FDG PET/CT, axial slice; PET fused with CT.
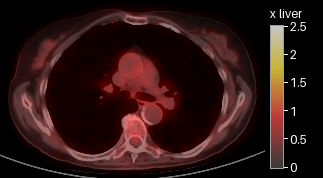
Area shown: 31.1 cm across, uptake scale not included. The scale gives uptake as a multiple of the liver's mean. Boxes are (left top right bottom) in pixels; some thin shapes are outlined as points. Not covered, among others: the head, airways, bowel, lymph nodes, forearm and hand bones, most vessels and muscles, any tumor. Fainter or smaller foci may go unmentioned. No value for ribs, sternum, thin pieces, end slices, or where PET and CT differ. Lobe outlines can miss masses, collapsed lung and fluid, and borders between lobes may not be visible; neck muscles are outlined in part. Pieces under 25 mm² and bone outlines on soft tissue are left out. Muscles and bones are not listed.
Chest.
| Structure | Location | Uptake |
|---|---|---|
| left lower lobe | (149 108 218 152) | mean uptake 0.1 times the liver's |
| right lower lobe | outline 128,99 134,99 136,109 127,112 119,120 121,132 111,147 102,152 88,153 78,151 68,144 | mean uptake 0.2 times the liver's |
| left upper lobe | (136 25 222 112) | mean uptake 0.1 times the liver's |
| right upper lobe | (46 22 136 143) | mean uptake 0.1 times the liver's |
| aorta | (119 53 143 75) and (142 103 162 124) | mean uptake 0.6 times the liver's |
| pulmonary artery | outline 148,65 153,66 156,71 157,86 161,94 173,101 171,107 164,106 139,83 139,78 | mean uptake 0.7 times the liver's |